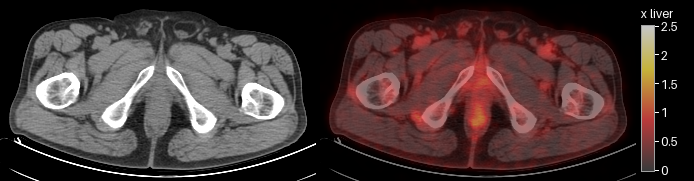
18F-FDG PET/CT, transverse slice; CT on the left, PET fused with CT on the right.
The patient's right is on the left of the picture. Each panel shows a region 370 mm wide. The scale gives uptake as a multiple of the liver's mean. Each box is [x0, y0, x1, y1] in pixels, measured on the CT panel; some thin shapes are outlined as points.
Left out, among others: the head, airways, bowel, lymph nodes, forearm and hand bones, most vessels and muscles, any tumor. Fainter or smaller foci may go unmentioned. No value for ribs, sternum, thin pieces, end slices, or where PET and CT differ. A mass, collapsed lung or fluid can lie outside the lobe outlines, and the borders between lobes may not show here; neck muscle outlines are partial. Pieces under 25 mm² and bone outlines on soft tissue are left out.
Pelvis.
Left gluteus maximus, [170, 119, 293, 159], mean uptake 0.2 times the liver's. Right gluteus maximus [21, 107, 135, 154]: mean uptake 0.2 times the liver's. Left iliopsoas: [240, 63, 254, 81]. Right iliopsoas [67, 53, 84, 73]: mean uptake 0.3 times the liver's. The left inferior pubic (ischiopubic) ramus and ischium are at outline 167,65 179,73 192,98 215,118 214,124 207,131 199,132 194,128 189,107 167,75, mean uptake 0.5 times the liver's. Right inferior pubic (ischiopubic) ramus and ischium outline 149,66 153,66 153,71 132,96 125,120 120,126 111,127 102,118 102,114 126,95 141,71: mean uptake 0.5 times the liver's. Left femur [241, 82, 284, 119]: mean uptake 0.3 times the liver's. The right femur is at [35, 72, 79, 109], mean uptake 0.4 times the liver's.